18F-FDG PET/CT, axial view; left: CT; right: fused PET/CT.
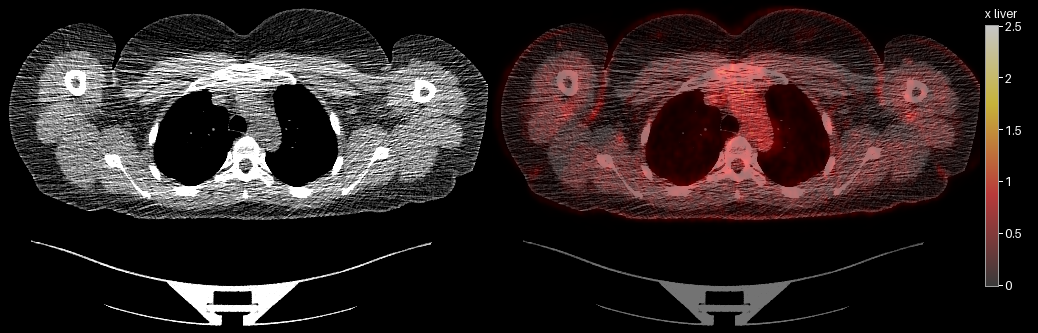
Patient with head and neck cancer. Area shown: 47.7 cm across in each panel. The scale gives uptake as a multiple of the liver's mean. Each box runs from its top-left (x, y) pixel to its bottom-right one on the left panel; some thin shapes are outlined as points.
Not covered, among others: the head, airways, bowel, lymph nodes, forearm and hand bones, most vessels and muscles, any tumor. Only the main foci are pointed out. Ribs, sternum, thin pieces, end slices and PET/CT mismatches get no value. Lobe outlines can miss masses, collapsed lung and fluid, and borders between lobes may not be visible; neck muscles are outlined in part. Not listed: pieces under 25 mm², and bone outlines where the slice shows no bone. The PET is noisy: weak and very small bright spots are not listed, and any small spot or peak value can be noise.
Thoracic level.
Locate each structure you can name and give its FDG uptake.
Left upper lobe, (264, 87) to (334, 185), mean uptake 0.2 times the liver's. Right upper lobe (154, 92) to (237, 185): mean uptake 0.2 times the liver's. Aorta (249, 109) to (279, 148): mean uptake 0.8 times the liver's. Left deep back muscles (250, 181) to (275, 200): mean uptake 0.3 times the liver's. Right deep back muscles (213, 181) to (241, 200): mean uptake 0.3 times the liver's. The left humerus is at (411, 80) to (435, 102), mean uptake 0.3 times the liver's. The right humerus is at (64, 70) to (85, 95), mean uptake 0.3 times the liver's. Left scapula at (368, 147) to (388, 167) and (342, 169) to (366, 194). Right scapula at (105, 154) to (127, 176) and (130, 179) to (149, 196). Sternum at (218, 64) to (271, 82). Vertebrae (parts of two levels) at (235, 136) to (257, 148) and (219, 153) to (272, 186). Right ribs at (181, 79) to (201, 95) and (149, 124) to (157, 143) and (222, 153) to (231, 169) and (150, 166) to (160, 178) and (176, 185) to (204, 195). Left ribs: (287, 74) to (296, 83) and (330, 115) to (338, 133) and (259, 155) to (268, 173) and (333, 157) to (341, 173) and (286, 186) to (310, 197).